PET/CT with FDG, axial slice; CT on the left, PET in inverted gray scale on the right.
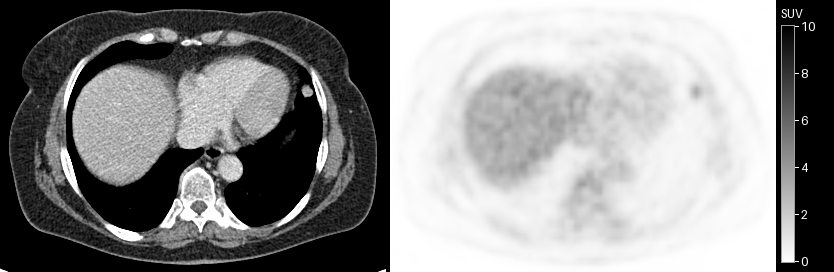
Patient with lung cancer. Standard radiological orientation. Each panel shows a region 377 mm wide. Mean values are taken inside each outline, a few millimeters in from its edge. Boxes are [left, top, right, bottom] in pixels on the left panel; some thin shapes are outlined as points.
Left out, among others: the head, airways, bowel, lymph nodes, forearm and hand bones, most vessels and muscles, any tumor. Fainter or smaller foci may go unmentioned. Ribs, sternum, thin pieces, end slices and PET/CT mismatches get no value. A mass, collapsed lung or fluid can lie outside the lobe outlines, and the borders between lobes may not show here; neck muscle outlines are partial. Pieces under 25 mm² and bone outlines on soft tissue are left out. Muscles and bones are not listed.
Lower chest and upper abdomen.
Structures:
Liver: [73, 67, 174, 182]; SUVmean 3.2
Left lower lobe: [226, 105, 322, 226]; SUVmean 0.5, well below the liver
Right lower lobe: outline 75,87 80,90 71,110 72,142 83,166 101,182 123,187 145,176 166,151 200,148 200,155 178,174 171,206 155,226 145,230 116,226 85,198 67,144 67,110; SUVmean 0.6, well below the liver
Right middle lobe: outline 126,40 139,45 166,43 171,45 171,50 157,58 119,59 98,70 80,87 75,86 79,74 92,60 115,43; SUVmean 0.3, well below the liver
Left upper lobe: [295, 91, 318, 109] and [301, 70, 312, 89]
Myocardium: [221, 67, 291, 139]; SUVmean 1.6, below the liver
Right atrium: [178, 87, 215, 139]; SUVmean 2.4, below the liver
Left ventricle: [238, 76, 282, 127]; SUVmean 1.8, below the liver
Right ventricle: [186, 56, 266, 116]; SUVmean 1.7, below the liver
Aorta: [218, 156, 243, 181]; SUVmean 2.1, below the liver
Inferior vena cava: [176, 128, 209, 149]